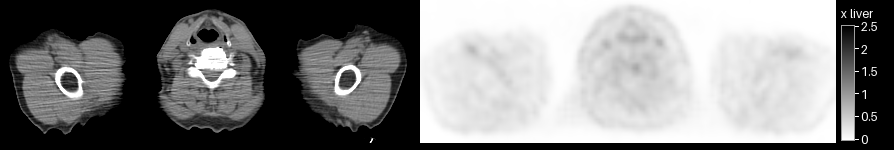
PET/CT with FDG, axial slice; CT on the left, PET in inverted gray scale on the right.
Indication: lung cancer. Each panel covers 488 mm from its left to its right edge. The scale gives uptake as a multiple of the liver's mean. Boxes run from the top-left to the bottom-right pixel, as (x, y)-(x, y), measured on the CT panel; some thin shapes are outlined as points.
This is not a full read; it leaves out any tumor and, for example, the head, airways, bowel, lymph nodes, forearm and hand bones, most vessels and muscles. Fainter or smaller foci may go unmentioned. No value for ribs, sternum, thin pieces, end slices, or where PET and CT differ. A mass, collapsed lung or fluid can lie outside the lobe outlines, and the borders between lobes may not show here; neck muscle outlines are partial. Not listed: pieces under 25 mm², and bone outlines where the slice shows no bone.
Lower neck.
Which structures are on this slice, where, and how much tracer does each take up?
Outlined structures:
Left deep back muscles (part): (217, 86)-(234, 108); mean uptake 0.4 times the liver's
Right deep back muscles (part): (184, 86)-(203, 106); mean uptake 0.4 times the liver's
Left humerus: (335, 64)-(361, 94); mean uptake 0.3 times the liver's
Right humerus: (55, 66)-(81, 97); mean uptake 0.2 times the liver's
Cervical vertebrae (parts of two levels): (190, 48)-(233, 68) and (187, 67)-(207, 81) and (216, 69)-(235, 81) and (224, 74)-(234, 77) and (205, 82)-(218, 88); mean uptake 0.5 times the liver's